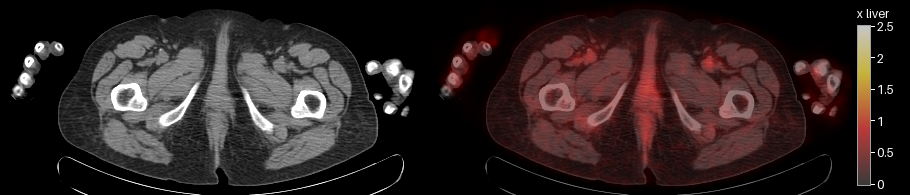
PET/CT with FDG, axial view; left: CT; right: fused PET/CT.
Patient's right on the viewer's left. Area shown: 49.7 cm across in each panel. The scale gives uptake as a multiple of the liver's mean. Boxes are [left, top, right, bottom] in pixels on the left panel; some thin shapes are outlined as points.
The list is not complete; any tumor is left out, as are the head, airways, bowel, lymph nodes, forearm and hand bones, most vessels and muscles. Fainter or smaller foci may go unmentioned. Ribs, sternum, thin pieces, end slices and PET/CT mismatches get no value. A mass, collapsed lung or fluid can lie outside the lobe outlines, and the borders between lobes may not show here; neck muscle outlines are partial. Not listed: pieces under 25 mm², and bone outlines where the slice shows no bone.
Pelvis.
On this slice:
Left gluteus maximus: [269, 125, 335, 168]; mean uptake 0.3 times the liver's
Right gluteus maximus: [101, 119, 168, 161]; mean uptake 0.3 times the liver's
Left iliopsoas: [294, 81, 303, 91]
Right iliopsoas: [136, 74, 144, 84]
Left inferior pubic (ischiopubic) ramus and ischium: outline 242,89 246,91 257,111 273,125 270,132 261,129 254,122
Right inferior pubic (ischiopubic) ramus and ischium: outline 196,83 198,83 196,90 180,118 167,126 162,126 159,118 176,108; mean uptake 0.3 times the liver's
Left femur: [292, 90, 325, 118]; mean uptake 0.3 times the liver's
Right femur: [111, 83, 146, 110]; mean uptake 0.4 times the liver's